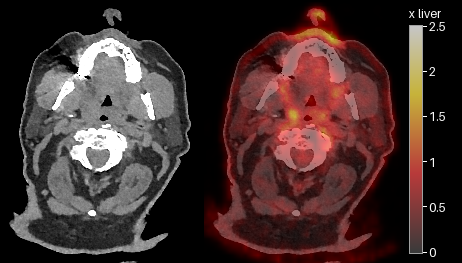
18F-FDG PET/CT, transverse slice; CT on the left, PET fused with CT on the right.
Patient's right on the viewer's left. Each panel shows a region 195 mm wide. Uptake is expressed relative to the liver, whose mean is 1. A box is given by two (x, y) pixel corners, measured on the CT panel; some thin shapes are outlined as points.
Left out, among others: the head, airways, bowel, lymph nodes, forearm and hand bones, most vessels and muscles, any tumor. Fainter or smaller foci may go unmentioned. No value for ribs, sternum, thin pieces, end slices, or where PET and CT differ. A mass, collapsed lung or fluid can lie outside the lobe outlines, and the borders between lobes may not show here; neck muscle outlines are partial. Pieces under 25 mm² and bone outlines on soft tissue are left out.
Level of the upper cervical spine.
[{"structure": "cervical vertebrae (parts of two levels)", "location": "(74, 128)-(125, 168) and (71, 144)-(87, 167) and (71, 151)-(78, 160) and (88, 166)-(104, 174)", "uptake": "about 0.6 x liver"}]
Focal uptake at the level of the upper neck, over 4 cm in front of the spine, at (117, 32)-(133, 43): up to 1.9 x liver. Focal uptake at the level of the upper neck, right of the midline, in front of the spine, at (86, 110)-(92, 119): up to 1.7 x liver. A focus of increased uptake lies at the level of the upper neck, over 4 cm in front of the spine, at (111, 12)-(117, 16); up to 1.5 x liver. There is a focus of increased uptake at the level of the upper neck, over 4 cm in front of the spine, near the midline (up to 1.5 x liver), at (97, 31)-(108, 34).